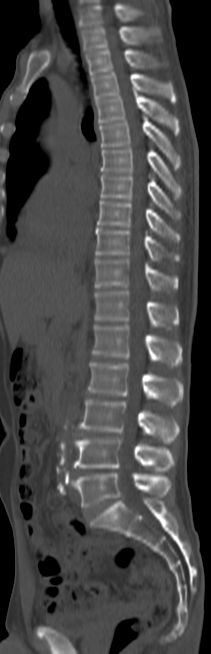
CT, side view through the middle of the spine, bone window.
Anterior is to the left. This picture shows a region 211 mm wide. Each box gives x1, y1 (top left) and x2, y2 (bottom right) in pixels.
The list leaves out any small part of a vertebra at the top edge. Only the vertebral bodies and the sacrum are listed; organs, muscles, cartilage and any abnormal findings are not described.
[{"structure": "T1", "location": "x1=79 y1=6 x2=101 y2=26"}, {"structure": "T2", "location": "x1=82 y1=29 x2=105 y2=49"}, {"structure": "T3", "location": "x1=87 y1=51 x2=111 y2=72"}, {"structure": "T4", "location": "x1=93 y1=75 x2=117 y2=97"}, {"structure": "T5", "location": "x1=96 y1=99 x2=124 y2=122"}, {"structure": "T6", "location": "x1=101 y1=123 x2=129 y2=146"}, {"structure": "T7", "location": "x1=102 y1=150 x2=131 y2=173"}, {"structure": "T8", "location": "x1=102 y1=177 x2=131 y2=197"}, {"structure": "T9", "location": "x1=99 y1=204 x2=130 y2=227"}, {"structure": "T10", "location": "x1=96 y1=231 x2=128 y2=254"}, {"structure": "T11", "location": "x1=96 y1=261 x2=128 y2=287"}, {"structure": "T12", "location": "x1=96 y1=291 x2=128 y2=320"}, {"structure": "L1", "location": "x1=95 y1=327 x2=128 y2=356"}, {"structure": "L2", "location": "x1=90 y1=363 x2=128 y2=395"}, {"structure": "L3", "location": "x1=82 y1=399 x2=125 y2=431"}, {"structure": "L4", "location": "x1=77 y1=438 x2=119 y2=467"}, {"structure": "L5", "location": "x1=75 y1=474 x2=118 y2=506"}, {"structure": "sacrum and coccyx", "location": "x1=90 y1=498 x2=195 y2=644"}]